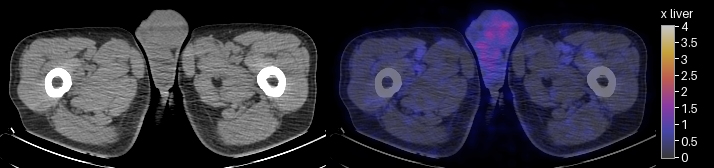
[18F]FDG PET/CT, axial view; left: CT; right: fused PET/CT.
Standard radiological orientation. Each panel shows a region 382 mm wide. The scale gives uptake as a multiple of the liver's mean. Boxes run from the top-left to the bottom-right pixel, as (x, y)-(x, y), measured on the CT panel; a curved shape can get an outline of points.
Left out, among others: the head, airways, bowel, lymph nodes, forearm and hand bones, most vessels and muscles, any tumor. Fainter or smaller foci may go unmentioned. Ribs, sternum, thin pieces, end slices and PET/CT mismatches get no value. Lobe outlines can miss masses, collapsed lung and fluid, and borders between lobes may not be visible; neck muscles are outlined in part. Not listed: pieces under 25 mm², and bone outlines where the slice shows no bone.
Upper thighs.
Outlined structures:
- Left gluteus maximus: (221, 103)-(275, 142); mean uptake 0.3 times the liver's
- Right gluteus maximus: (54, 111)-(114, 142); mean uptake 0.2 times the liver's
- Left femur: (257, 66)-(285, 97); mean uptake 0.1 times the liver's
- Right femur: (45, 67)-(71, 97); mean uptake 0.2 times the liver's